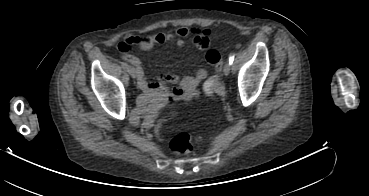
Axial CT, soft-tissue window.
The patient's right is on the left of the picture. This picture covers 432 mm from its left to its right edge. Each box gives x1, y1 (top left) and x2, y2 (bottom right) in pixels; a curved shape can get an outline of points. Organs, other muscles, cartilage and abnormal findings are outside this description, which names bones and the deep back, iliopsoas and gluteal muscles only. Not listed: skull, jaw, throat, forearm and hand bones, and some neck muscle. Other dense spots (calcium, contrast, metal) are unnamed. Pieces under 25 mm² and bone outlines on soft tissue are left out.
Pelvis.
| Structure | Location |
|---|---|
| left ilium | x1=238 y1=42 x2=269 y2=106 |
| right ilium and acetabulum | x1=91 y1=60 x2=124 y2=119 |
| sacrum | x1=156 y1=154 x2=218 y2=173 |
| left gluteus maximus | outline 293,92 297,93 298,105 294,118 287,126 243,154 230,160 225,159 225,154 238,140 280,110 |
| right gluteus maximus | outline 65,112 108,138 146,154 154,162 155,168 147,169 87,149 69,131 64,119 |
| left gluteus medius | outline 283,40 288,40 297,54 295,86 280,106 262,117 257,117 255,113 258,106 287,73 288,57 281,43 |
| right gluteus medius | x1=59 y1=63 x2=92 y2=122 and x1=98 y1=122 x2=108 y2=128 |
| left gluteus minimus | outline 276,40 281,44 283,66 269,92 259,99 274,63 272,47 |
| right gluteus minimus | outline 79,60 84,67 86,85 102,112 92,108 75,85 75,69 |
| left iliopsoas | outline 262,30 266,31 266,37 256,44 251,57 235,70 233,65 237,54 |
| right iliopsoas | outline 91,49 99,51 120,66 125,73 125,81 121,82 110,75 89,55 |